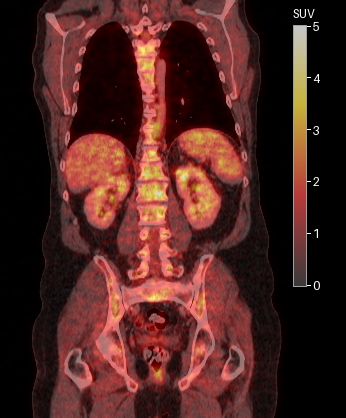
FDG PET/CT, coronal view; fused image.
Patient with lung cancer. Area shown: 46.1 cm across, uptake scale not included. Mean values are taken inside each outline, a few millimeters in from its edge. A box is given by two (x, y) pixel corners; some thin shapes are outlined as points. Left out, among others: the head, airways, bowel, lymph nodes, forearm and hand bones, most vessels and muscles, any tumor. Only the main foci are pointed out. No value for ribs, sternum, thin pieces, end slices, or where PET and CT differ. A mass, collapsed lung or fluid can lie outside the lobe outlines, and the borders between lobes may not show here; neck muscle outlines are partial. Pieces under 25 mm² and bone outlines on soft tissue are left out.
The plane lies in the back part of the trunk.
Right adrenal gland at (122, 167)-(127, 173). Left kidney, (176, 165)-(220, 228), SUVmean about 2.4. The right kidney is at (83, 176)-(129, 228), SUVmean about 2.1. The liver is at (66, 135)-(124, 192), SUVmean about 2.1. The left lower lobe is at (160, 22)-(239, 145), SUVmean about 0.4. Right lower lobe (69, 58)-(141, 155): SUVmean about 0.3. The right upper lobe is at (81, 22)-(133, 78), SUVmean about 0.4. Spleen (178, 129)-(241, 185): SUVmean about 2.2. Aorta: (155, 60)-(166, 134). Left deep back muscles (148, 0)-(166, 21): SUVmean about 1.1. The right deep back muscles are at (121, 0)-(141, 23), SUVmean about 1.1. The left gluteus maximus is at (237, 309)-(250, 350), SUVmean about 1.1. Right gluteus maximus at (60, 319)-(67, 333). The left gluteus medius is at (206, 261)-(239, 344), SUVmean about 1.1. Right gluteus medius, (62, 261)-(103, 350), SUVmean about 0.9. The left gluteus minimus is at (212, 324)-(218, 333). Right gluteus minimus: outline (103, 311) (105, 311) (105, 321) (103, 322) (103, 327) (100, 330) (100, 333) (93, 339) (91, 344) (87, 344) (90, 337) (101, 323) (101, 313). The left psoas is at (167, 187)-(189, 246), SUVmean about 1.0. Right psoas, (118, 193)-(135, 252), SUVmean about 1.1. Right iliacus at (109, 261)-(117, 273). Left ilium, acetabulum and ischium, outline (206, 253) (213, 255) (206, 266) (203, 276) (206, 325) (213, 336) (213, 348) (206, 356) (204, 365) (199, 372) (189, 382) (189, 385) (181, 391) (178, 382) (189, 370) (193, 337) (195, 336) (197, 325) (195, 317) (189, 310) (193, 301) (193, 292) (195, 291) (193, 290) (193, 276) (200, 263) (200, 257), SUVmean about 1.6. The right ilium, acetabulum and ischium are at outline (95, 255) (100, 255) (105, 259) (119, 287) (123, 312) (117, 322) (117, 329) (119, 330) (124, 352) (125, 372) (132, 381) (136, 382) (133, 393) (127, 389) (123, 377) (118, 374) (98, 348) (97, 339) (106, 327) (109, 294) (106, 276) (94, 260), SUVmean about 1.8. Sacrum (121, 281)-(192, 308): SUVmean about 2.0. Left femur (221, 345)-(243, 381): SUVmean about 0.7. Right femur, (64, 349)-(91, 389), SUVmean about 0.8. The left scapula is at outline (225, 0) (234, 0) (232, 5) (231, 5) (229, 7) (227, 12) (225, 13) (225, 16) (224, 17) (224, 20) (223, 21) (223, 23) (224, 24) (225, 31) (230, 41) (230, 48) (231, 49) (231, 53) (232, 54) (232, 66) (231, 67) (231, 72) (232, 73) (233, 80) (235, 84) (235, 98) (231, 98) (230, 96) (230, 94) (232, 91) (232, 81) (231, 80) (231, 52) (229, 48) (229, 45) (228, 44) (228, 39) (225, 35) (225, 32) (223, 29) (223, 26) (221, 22) (219, 20) (218, 20) (218, 19) (216, 18) (215, 16) (212, 16) (211, 14) (200, 14) (199, 12) (196, 12) (195, 10) (195, 9) (199, 9) (200, 11) (205, 11) (206, 13) (214, 13) (214, 14) (216, 15) (217, 13) (221, 13) (222, 12) (223, 10) (223, 7) (225, 5), SUVmean about 1.2. The right scapula is at outline (46, 13) (53, 13) (59, 27) (64, 32) (69, 30) (64, 37) (61, 60) (61, 85) (69, 107) (69, 113) (64, 111) (60, 83) (62, 36) (46, 20) and (73, 21)-(84, 29), SUVmean about 1.1. The vertebrae (parts of 17 levels) are at (142, 4)-(147, 12) and (139, 17)-(150, 25) and (148, 22)-(162, 33) and (129, 24)-(141, 35) and (134, 39)-(156, 55) and (136, 58)-(153, 72) and (137, 71)-(153, 85) and (141, 86)-(153, 96) and (144, 99)-(152, 102) and (144, 105)-(154, 111) and (144, 114)-(154, 126) and (143, 129)-(154, 143) and (141, 146)-(159, 160) and (139, 163)-(167, 179) and (135, 184)-(166, 201) and (137, 204)-(166, 224) and (139, 227)-(147, 239) and (160, 229)-(170, 239) and (159, 244)-(177, 260) and (136, 246)-(148, 260) and (162, 259)-(182, 276) and (128, 261)-(147, 278), SUVmean about 2.8. Right ribs at (124, 26)-(128, 33) and (85, 28)-(95, 38) and (132, 39)-(135, 46) and (79, 47)-(84, 55) and (75, 64)-(80, 72) and (73, 81)-(78, 91) and (71, 103)-(76, 113) and (65, 131)-(69, 143) and (60, 161)-(64, 170) and (63, 189)-(67, 200) and (73, 217)-(75, 222). Left ribs at (162, 22)-(169, 29) and (196, 22)-(205, 31) and (206, 37)-(213, 46) and (155, 39)-(159, 46) and (212, 52)-(218, 61) and (219, 71)-(224, 81) and (226, 96)-(230, 108) and (235, 124)-(239, 136) and (242, 152)-(246, 160) and (243, 176)-(247, 185).
Increased uptake in or close to the left kidney lies at (181, 174)-(185, 179); peak SUV 4.8 in this picture.